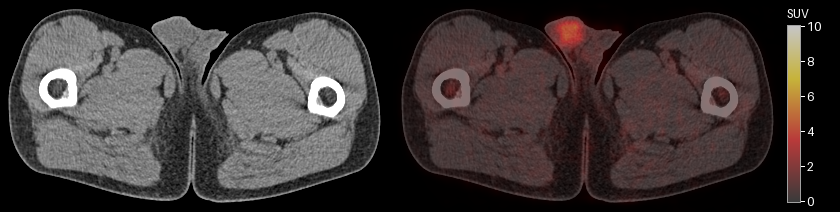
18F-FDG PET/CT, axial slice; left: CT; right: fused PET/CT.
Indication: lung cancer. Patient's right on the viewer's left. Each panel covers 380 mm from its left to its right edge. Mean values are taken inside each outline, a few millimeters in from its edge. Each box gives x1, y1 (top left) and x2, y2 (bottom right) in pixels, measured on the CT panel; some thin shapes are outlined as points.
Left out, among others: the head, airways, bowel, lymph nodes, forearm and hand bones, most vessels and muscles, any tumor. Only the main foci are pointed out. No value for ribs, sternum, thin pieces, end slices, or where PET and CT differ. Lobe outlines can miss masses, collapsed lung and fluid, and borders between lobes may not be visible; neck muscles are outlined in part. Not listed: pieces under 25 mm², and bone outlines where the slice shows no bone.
Upper thighs.
On this slice:
- Left gluteus maximus: x1=222 y1=127 x2=349 y2=186; mean SUV 0.5
- Right gluteus maximus: x1=36 y1=119 x2=157 y2=181; mean SUV 0.5
- Left femur: x1=308 y1=76 x2=344 y2=116; mean SUV 0.7
- Right femur: x1=39 y1=68 x2=76 y2=107; mean SUV 0.7
A focus of increased uptake lies in the region below the hip bones, near the midline, at x1=169 y1=24 x2=184 y2=39; SUV up to 4.9 here.